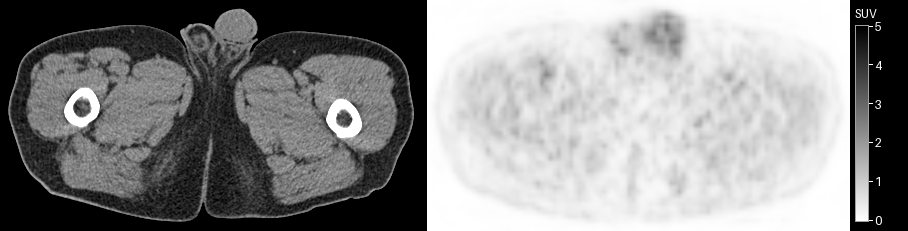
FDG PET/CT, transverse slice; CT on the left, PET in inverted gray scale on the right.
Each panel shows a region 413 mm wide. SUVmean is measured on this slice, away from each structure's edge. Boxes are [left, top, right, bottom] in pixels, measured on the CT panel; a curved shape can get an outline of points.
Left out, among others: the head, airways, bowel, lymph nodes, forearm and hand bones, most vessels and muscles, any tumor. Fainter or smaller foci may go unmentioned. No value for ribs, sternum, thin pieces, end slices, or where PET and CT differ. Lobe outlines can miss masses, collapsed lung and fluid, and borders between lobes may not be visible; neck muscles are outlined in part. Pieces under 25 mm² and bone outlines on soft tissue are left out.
Level of the upper thighs, below the pelvic bones.
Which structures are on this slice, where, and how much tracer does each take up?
[{"structure": "left gluteus maximus", "location": "[277, 150, 355, 197]", "uptake": "SUVmean about 0.6"}, {"structure": "right gluteus maximus", "location": "[63, 141, 138, 192]", "uptake": "SUVmean about 0.6"}, {"structure": "left femur", "location": "[327, 99, 361, 137]", "uptake": "SUVmean about 0.8"}, {"structure": "right femur", "location": "[64, 87, 99, 127]", "uptake": "SUVmean about 1.0"}]